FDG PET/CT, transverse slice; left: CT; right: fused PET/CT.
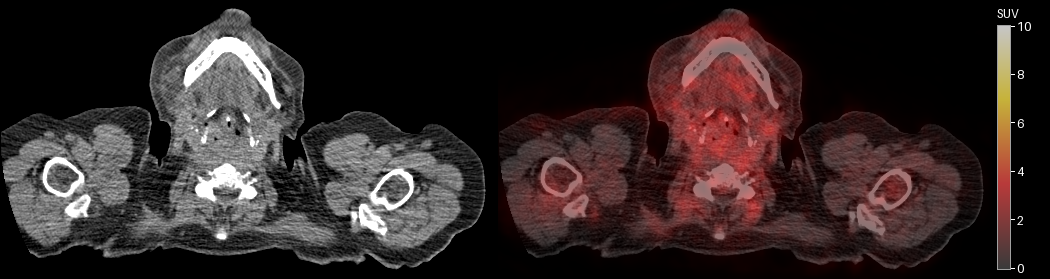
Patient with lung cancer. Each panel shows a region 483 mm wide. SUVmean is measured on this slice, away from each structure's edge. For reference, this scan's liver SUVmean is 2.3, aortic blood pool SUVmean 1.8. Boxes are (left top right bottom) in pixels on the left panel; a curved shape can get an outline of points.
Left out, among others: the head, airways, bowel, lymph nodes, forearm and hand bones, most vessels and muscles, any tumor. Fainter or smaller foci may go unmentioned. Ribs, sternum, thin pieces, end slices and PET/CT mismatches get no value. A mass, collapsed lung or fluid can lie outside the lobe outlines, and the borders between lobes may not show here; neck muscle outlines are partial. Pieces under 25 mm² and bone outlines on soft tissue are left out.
Level of the middle cervical spine.
| Structure | Location | Uptake |
|---|---|---|
| left deep back muscles (part) | (232 199 257 226) | SUVmean 1.4 outside the focus |
| right deep back muscles (part) | (186 199 211 222) | SUVmean 2.0 |
| left clavicle | (351 212 357 223) | - |
| left humerus | (367 169 413 210) | SUVmean 1.6 |
| right humerus | (43 157 84 198) | SUVmean 1.4 |
| left scapula | (358 204 387 236) | SUVmean 1.1 |
| right scapula | (65 194 90 219) | SUVmean 1.5 |
| cervical vertebrae (parts of three levels) | (218 164 234 172) and (195 169 256 200) and (218 233 225 238) | SUVmean 2.0 |
There is a focus of increased uptake at the level of the middle of the neck, near the midline, in front of the spine (peak SUV 4.0 in this picture), at (214 134 233 155). Focal uptake at the level of the middle of the neck, over 4 cm in front of the spine, at (229 75 243 91): peak SUV 3.8 in this picture. Focal uptake at the level of the middle of the neck, over 4 cm in front of the spine, at (247 94 254 99): peak SUV 3.6 in this picture. Focal uptake at the edge of the left deep back muscles, at (254 203 258 209): peak SUV 3.3 in this picture.